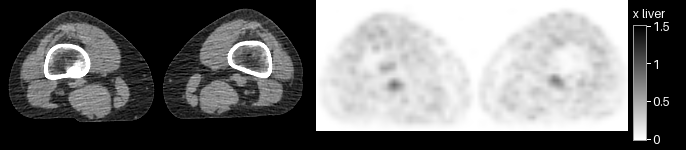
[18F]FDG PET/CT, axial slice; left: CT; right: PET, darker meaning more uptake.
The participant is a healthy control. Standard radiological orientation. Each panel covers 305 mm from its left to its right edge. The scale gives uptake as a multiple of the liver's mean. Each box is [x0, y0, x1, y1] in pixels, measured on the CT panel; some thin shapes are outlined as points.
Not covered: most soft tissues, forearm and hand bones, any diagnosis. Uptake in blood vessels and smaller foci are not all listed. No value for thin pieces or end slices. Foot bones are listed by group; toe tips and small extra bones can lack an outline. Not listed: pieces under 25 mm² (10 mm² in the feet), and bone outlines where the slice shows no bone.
Thighs.
[{"structure": "left femur", "location": "[227, 41, 272, 77]", "uptake": "mean uptake 0.1 times the liver's"}, {"structure": "right femur", "location": "[44, 43, 90, 79]", "uptake": "mean uptake 0.2 times the liver's"}]